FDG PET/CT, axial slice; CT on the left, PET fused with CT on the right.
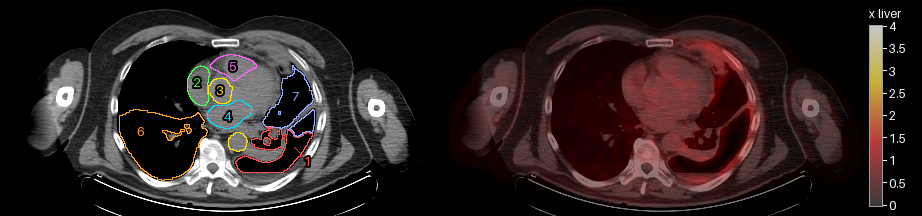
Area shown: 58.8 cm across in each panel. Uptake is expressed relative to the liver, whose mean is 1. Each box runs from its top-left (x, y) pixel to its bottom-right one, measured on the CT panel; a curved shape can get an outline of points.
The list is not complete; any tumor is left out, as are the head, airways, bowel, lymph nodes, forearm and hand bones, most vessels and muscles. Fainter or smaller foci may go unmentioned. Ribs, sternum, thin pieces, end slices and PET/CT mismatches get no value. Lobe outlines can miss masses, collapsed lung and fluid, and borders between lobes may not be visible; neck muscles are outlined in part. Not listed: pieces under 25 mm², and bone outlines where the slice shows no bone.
Chest.
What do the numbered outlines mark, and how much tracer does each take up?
1: left lower lobe, mean uptake 0.3 times the liver's
2: right atrium, mean uptake 0.7 times the liver's
3: aorta, mean uptake 0.8 times the liver's
4: left atrium, mean uptake 0.7 times the liver's
5: right ventricle, mean uptake 0.7 times the liver's
6: right lower lobe, mean uptake 0.4 times the liver's
7: left upper lobe, mean uptake 0.4 times the liver's
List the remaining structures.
Right middle lobe: (119, 41) to (217, 118); mean uptake 0.3 times the liver's
Myocardium: (235, 67) to (277, 112); mean uptake 0.8 times the liver's
Left ventricle: (232, 79) to (266, 106)
Left deep back muscles: (214, 180) to (244, 195); mean uptake 0.4 times the liver's
Right deep back muscles: (181, 179) to (206, 192); mean uptake 0.4 times the liver's
Left humerus: (369, 99) to (384, 116); mean uptake 0.3 times the liver's
Right humerus: (56, 87) to (73, 106); mean uptake 0.3 times the liver's
Sternum: (212, 39) to (238, 46)
Vertebrae (parts of two levels): (187, 139) to (237, 186) and (207, 183) to (211, 193)
Right ribs: (147, 40) to (162, 47) and (120, 62) to (130, 79) and (111, 97) to (117, 114) and (114, 133) to (124, 151) and outline (196, 160) (199, 164) (186, 180) (168, 186) (152, 185) (139, 174) (141, 172) (160, 182) (179, 181) (192, 168)
Left ribs: (290, 50) to (307, 68) and (313, 83) to (320, 102) and (317, 114) to (325, 130) and (305, 140) to (318, 159) and outline (228, 161) (244, 182) (257, 186) (268, 185) (293, 172) (296, 173) (278, 188) (268, 191) (256, 190) (239, 182) (226, 167)